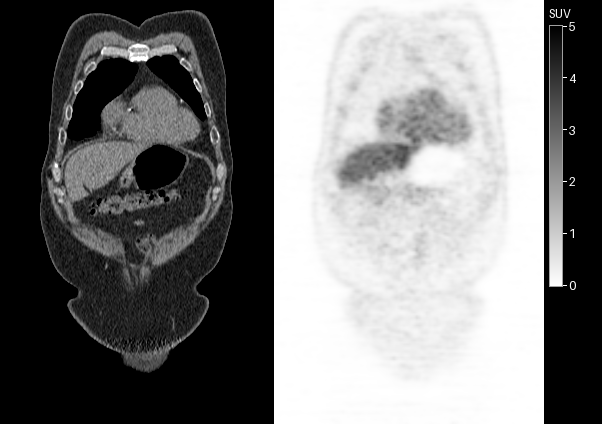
[18F]FDG PET/CT, coronal reformat; CT on the left, PET in inverted gray scale on the right.
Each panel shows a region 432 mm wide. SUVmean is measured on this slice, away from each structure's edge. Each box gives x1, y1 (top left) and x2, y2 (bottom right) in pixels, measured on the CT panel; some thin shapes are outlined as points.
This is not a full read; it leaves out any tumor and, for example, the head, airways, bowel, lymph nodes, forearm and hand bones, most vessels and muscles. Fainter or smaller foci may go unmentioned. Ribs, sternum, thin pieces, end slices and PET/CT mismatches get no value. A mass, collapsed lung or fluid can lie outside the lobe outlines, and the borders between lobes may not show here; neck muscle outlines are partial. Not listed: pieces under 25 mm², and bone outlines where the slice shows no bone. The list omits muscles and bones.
The plane lies in the front part of the trunk.
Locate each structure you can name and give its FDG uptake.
Outlined structures:
Liver: x1=64 y1=141 x2=149 y2=200; SUVmean 2.5
Right middle lobe: x1=68 y1=92 x2=119 y2=138; SUVmean 0.4
Left upper lobe: outline 164,56 174,58 178,65 186,71 198,97 201,99 204,113 203,119 200,119 190,105 170,87 168,82 164,82 160,76 148,67 150,60 163,58; SUVmean 0.4
Right upper lobe: x1=75 y1=60 x2=136 y2=102; SUVmean 0.4
Stomach: x1=120 y1=144 x2=188 y2=188; SUVmean 0.2
Myocardium: x1=166 y1=107 x2=198 y2=140; SUVmean 1.8
Right atrium: x1=103 y1=99 x2=123 y2=127; SUVmean 2.0
Left ventricle: x1=177 y1=116 x2=193 y2=134; SUVmean 1.9
Right ventricle: x1=122 y1=86 x2=180 y2=142; SUVmean 2.1